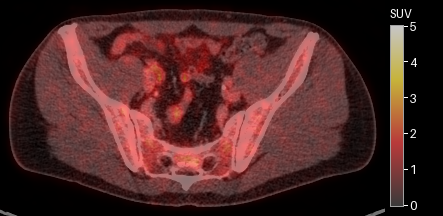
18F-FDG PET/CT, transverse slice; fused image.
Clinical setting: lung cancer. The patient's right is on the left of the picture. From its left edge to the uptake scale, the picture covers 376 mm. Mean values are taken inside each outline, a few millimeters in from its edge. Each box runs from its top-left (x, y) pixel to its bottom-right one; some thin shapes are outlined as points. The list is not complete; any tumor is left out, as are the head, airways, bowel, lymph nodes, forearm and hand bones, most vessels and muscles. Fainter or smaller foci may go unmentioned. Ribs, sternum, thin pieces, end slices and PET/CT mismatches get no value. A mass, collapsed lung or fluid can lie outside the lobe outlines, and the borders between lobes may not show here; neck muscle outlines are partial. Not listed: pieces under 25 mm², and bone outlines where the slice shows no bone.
Pelvic level.
Left iliac artery: (225, 76) to (231, 84). Right iliac artery at (143, 68) to (150, 76). Left iliac vein: (225, 87) to (239, 101). The right iliac vein is at (143, 77) to (153, 92). The left deep back muscles are at (197, 182) to (219, 192). Right deep back muscles (149, 177) to (179, 192): SUVmean about 0.8. Left gluteus maximus outline (323, 133) (337, 136) (337, 147) (330, 155) (269, 176) (247, 189) (235, 187) (237, 180) (261, 157): SUVmean about 0.6. Right gluteus maximus outline (51, 128) (70, 131) (110, 154) (139, 180) (142, 189) (121, 186) (58, 155) (46, 138): SUVmean about 0.6. The left gluteus medius is at outline (329, 54) (337, 57) (341, 67) (344, 97) (341, 118) (322, 126) (298, 130) (263, 149) (261, 144) (275, 122) (320, 78), SUVmean about 0.7. The right gluteus medius is at (35, 60) to (113, 146), SUVmean about 0.7. The left gluteus minimus is at outline (317, 43) (321, 43) (328, 53) (321, 75) (310, 89) (283, 107) (285, 100) (305, 78) (312, 48), SUVmean about 0.7. The right gluteus minimus is at outline (57, 42) (62, 43) (68, 69) (96, 106) (72, 92) (61, 78) (55, 66), SUVmean about 0.7. The left iliopsoas is at (232, 34) to (304, 101), SUVmean about 0.8. Right iliopsoas (83, 40) to (142, 99): SUVmean about 0.8. The left ilium is at outline (309, 33) (316, 33) (317, 39) (311, 48) (304, 79) (271, 114) (250, 161) (238, 172) (234, 167) (243, 122) (241, 114) (278, 86), SUVmean about 1.4. Right ilium, outline (72, 23) (76, 25) (74, 32) (91, 78) (112, 99) (124, 103) (131, 111) (128, 116) (136, 137) (139, 162) (136, 170) (129, 169) (125, 163) (100, 103) (81, 87) (71, 72) (66, 45) (58, 30), SUVmean about 1.4. The sacrum is at (131, 111) to (242, 189), SUVmean about 1.6.